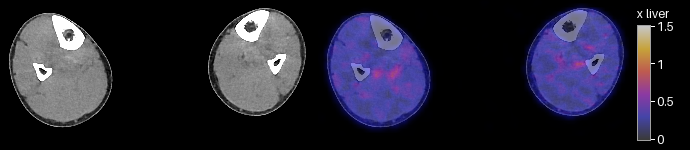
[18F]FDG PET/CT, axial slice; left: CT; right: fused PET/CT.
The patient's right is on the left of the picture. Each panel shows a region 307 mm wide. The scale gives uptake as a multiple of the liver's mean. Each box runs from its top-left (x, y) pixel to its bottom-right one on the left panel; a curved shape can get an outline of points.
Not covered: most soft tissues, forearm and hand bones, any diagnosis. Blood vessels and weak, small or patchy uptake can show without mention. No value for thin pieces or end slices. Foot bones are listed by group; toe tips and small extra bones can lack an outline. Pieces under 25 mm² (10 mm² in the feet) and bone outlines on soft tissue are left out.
Lower legs.
Anatomy and uptake:
- Left fibula: (269, 53) to (286, 73); mean uptake 0.1 times the liver's
- Right fibula: (34, 62) to (51, 81)
- Left tibia: (235, 10) to (269, 41); mean uptake 0.1 times the liver's
- Right tibia: (52, 14) to (83, 50); mean uptake 0.1 times the liver's